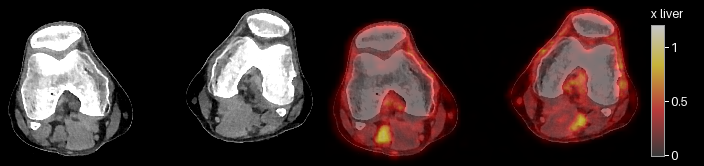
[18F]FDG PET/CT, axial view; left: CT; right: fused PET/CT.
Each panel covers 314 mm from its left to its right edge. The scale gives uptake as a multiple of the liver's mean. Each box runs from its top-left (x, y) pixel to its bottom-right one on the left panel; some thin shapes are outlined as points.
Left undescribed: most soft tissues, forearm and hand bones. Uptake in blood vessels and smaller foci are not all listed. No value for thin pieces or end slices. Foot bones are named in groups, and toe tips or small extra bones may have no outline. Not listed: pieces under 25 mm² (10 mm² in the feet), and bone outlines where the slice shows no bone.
Level of the knees.
[{"structure": "left femur", "location": "(211, 36) to (296, 106)", "uptake": "mean uptake 0.1 times the liver's"}, {"structure": "right femur", "location": "(22, 50) to (108, 122)", "uptake": "mean uptake 0.1 times the liver's"}, {"structure": "left patella", "location": "(247, 13) to (288, 36)", "uptake": "mean uptake 0.1 times the liver's"}, {"structure": "right patella", "location": "(31, 25) to (79, 50)", "uptake": "mean uptake 0.1 times the liver's"}]